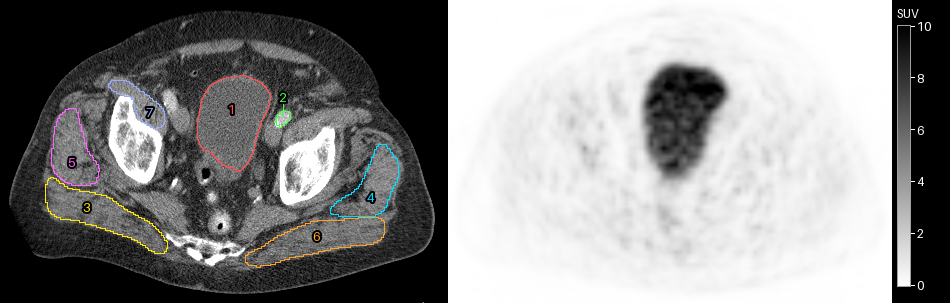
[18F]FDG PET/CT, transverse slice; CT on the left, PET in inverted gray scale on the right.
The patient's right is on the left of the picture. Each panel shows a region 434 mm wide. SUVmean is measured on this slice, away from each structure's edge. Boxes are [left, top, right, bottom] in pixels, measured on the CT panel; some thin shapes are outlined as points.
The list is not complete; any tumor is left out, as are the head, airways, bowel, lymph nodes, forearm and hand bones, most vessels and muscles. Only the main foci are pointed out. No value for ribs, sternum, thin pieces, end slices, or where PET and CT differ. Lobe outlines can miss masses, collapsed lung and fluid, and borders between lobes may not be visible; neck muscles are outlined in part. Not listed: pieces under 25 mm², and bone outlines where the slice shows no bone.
Pelvic level.
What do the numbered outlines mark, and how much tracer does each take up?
1: bladder, peak above the display maximum of SUV 10
2: left external iliac artery
3: right gluteus maximus, mean SUV 0.7
4: left gluteus medius, mean SUV 0.8
5: right gluteus medius, mean SUV 0.8
6: left gluteus maximus, mean SUV 0.7
7: right iliopsoas muscle, mean SUV 0.8
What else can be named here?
Right external iliac artery: [162, 91, 176, 111]
Left external iliac vein: [265, 123, 281, 145]; mean SUV 1.0
Right iliac vein: [173, 106, 189, 133]; mean SUV 0.7
Left gluteus minimus: outline 354,135 361,135 367,143 361,167 337,193 317,202 316,198 341,170; mean SUV 0.7
Right gluteus minimus: [85, 100, 119, 173]; mean SUV 0.6
Left iliopsoas muscle: [285, 108, 357, 140]; mean SUV 0.7
Left iliac bone and acetabulum: [279, 128, 333, 204]; mean SUV 1.0
Right iliac bone: [108, 97, 161, 182]; mean SUV 1.2
Sacrum: [167, 234, 244, 265]; mean SUV 1.1